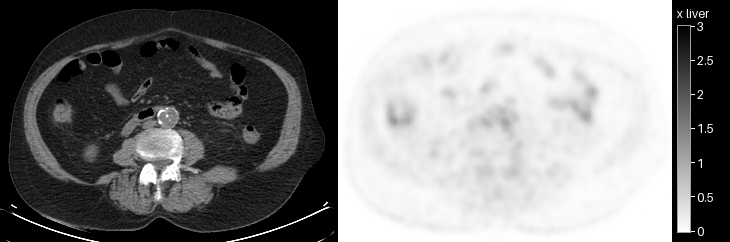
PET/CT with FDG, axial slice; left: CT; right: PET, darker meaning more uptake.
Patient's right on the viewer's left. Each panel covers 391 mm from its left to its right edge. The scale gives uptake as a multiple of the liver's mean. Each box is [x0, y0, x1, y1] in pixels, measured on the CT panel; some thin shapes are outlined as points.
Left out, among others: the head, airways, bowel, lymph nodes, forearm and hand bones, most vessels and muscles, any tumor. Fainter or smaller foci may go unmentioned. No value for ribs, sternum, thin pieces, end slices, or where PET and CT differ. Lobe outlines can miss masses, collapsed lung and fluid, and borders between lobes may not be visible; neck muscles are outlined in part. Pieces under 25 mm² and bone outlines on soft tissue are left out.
Abdomen.
Anatomy and uptake:
Right kidney: [83, 144, 98, 160]
Aorta: [158, 108, 177, 126]; about 0.8 x liver
IVC: [142, 120, 155, 128]
Left paraspinal muscles: [165, 175, 209, 211]; about 0.3 x liver
Right paraspinal muscles: [111, 179, 152, 212]; about 0.3 x liver
Left psoas muscle: [182, 132, 202, 163]; about 0.3 x liver
Right psoas muscle: [114, 139, 135, 165]; about 0.2 x liver
Vertebrae (parts of two levels): outline 167,130 174,131 180,137 179,163 196,170 193,172 180,167 179,180 175,179 174,173 168,168 174,161 163,154 166,149 162,133 and [139, 164, 152, 182] and [161, 169, 174, 180] and [144, 170, 155, 183] and [155, 188, 160, 198]